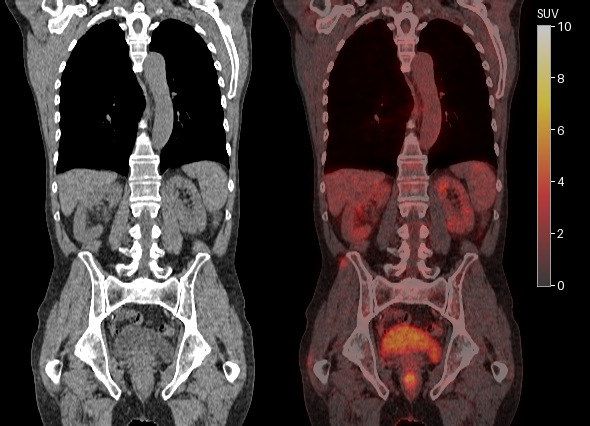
PET/CT with FDG, coronal view; CT on the left, PET fused with CT on the right.
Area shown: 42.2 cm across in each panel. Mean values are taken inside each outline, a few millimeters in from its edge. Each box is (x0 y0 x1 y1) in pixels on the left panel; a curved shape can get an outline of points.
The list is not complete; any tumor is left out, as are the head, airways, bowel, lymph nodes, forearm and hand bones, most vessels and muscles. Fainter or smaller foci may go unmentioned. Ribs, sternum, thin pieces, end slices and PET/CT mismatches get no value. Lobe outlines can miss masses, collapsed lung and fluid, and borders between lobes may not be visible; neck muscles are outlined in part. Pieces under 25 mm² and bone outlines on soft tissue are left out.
The plane lies in the back part of the trunk.
Outlined structures:
Left kidney: (166 175 205 232); SUVmean 2.2
Right kidney: (73 182 122 241); SUVmean 2.0
Liver: (58 169 115 215); SUVmean 1.9
Left lower lobe: (160 62 228 172); SUVmean 0.3
Right lower lobe: (56 64 142 174); SUVmean 0.4
Left upper lobe: (150 21 217 87); SUVmean 0.3
Right upper lobe: (60 21 130 104); SUVmean 0.4
Spleen: (182 161 226 211); SUVmean 1.7
Aorta: (144 53 173 147); SUVmean 1.6
Left deep back muscles: (144 0 160 14); SUVmean 0.9
Right deep back muscles: (115 0 133 12); SUVmean 1.2
Left gluteus maximus: (209 385 234 423) and (230 315 240 357); SUVmean 0.5
Right gluteus maximus: (44 306 57 356) and (59 392 75 417); SUVmean 0.5
Left gluteus medius: (196 263 236 356); SUVmean 0.7
Right gluteus medius: (52 257 87 352); SUVmean 0.8
Left gluteus minimus: outline 202,328 212,334 212,337 219,347 218,352 215,350 215,347 212,343 204,337
Right gluteus minimus: (72 330 81 342) and (84 319 85 324)
Left psoas: (161 188 179 250); SUVmean 0.7
Right psoas: (111 190 128 243); SUVmean 0.7
Left ilium, acetabulum and ischium: outline 199,251 203,253 204,251 209,256 198,266 193,278 193,311 195,312 196,329 209,350 200,363 188,373 186,380 180,382 169,397 164,399 162,390 175,374 180,343 184,337 184,323 176,316 180,303 180,291 182,290 180,276 183,276 194,262; SUVmean 0.9
Right ilium, acetabulum and ischium: outline 79,251 89,251 94,264 103,274 104,312 106,314 99,323 99,331 104,345 104,352 106,353 108,374 112,382 120,390 117,399 112,397 107,387 98,380 90,364 76,354 76,345 88,327 91,289 93,288 91,274 79,256; SUVmean 0.9
Sacrum: (104 276 179 314); SUVmean 1.1
Right clavicle: (85 0 95 5)
Left femur: (224 360 239 382); SUVmean 0.5
Right femur: (45 360 59 384); SUVmean 0.4
Right humerus: (41 0 62 18); SUVmean 0.5
Left scapula: outline 188,0 215,0 218,16 229,28 237,56 236,87 233,97 227,97 232,66 224,39 215,19 208,12 191,5; SUVmean 1.1
Right scapula: (48 2 86 33); SUVmean 1.0
Vertebrae (parts of 14 levels): (134 2 143 10) and (114 8 125 16) and (126 13 149 22) and (126 23 148 38) and (129 41 146 53) and (131 54 145 68) and (133 69 140 72) and (138 126 145 128) and (137 131 148 140) and (129 141 158 160) and (128 160 160 179) and (129 182 159 200) and (131 203 158 215) and (128 223 139 237) and (152 225 160 237) and (119 240 141 260) and (150 242 164 258) and (115 259 137 275) and (150 261 170 277) and (138 278 147 280); SUVmean 1.3
Right ribs: (88 13 108 25) and (120 23 125 29) and (69 39 75 50) and (59 62 64 70) and (55 81 59 89) and (55 96 59 104) and (55 113 59 123) and (56 129 59 140) and (54 150 57 164) and (52 182 56 190) and (54 210 59 219)
Left ribs: (149 23 157 29) and (194 24 204 35) and (148 38 150 42) and (207 43 214 52) and (213 60 220 70) and (218 77 223 87) and (221 96 225 108) and (223 120 228 130) and (226 143 229 153) and (229 178 233 190) and (226 210 229 219)
On PET there is increased uptake at (173 186 176 189), in or next to the left kidney (peak SUV 4.4 in this picture).
There is increased uptake outside the named organs at (137 373 145 384) (peak SUV 5.5 in this picture). Uptake is also increased at (115 325 168 359) (peak SUV 5.6 in this picture).